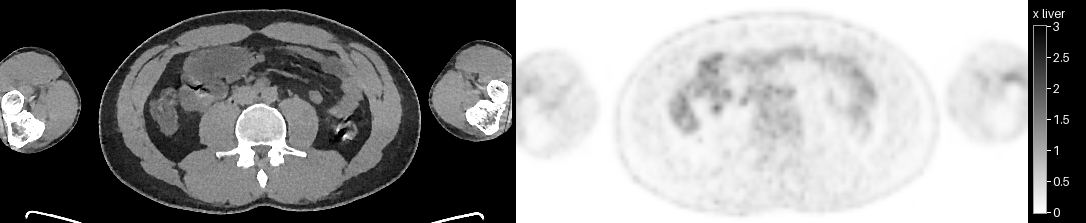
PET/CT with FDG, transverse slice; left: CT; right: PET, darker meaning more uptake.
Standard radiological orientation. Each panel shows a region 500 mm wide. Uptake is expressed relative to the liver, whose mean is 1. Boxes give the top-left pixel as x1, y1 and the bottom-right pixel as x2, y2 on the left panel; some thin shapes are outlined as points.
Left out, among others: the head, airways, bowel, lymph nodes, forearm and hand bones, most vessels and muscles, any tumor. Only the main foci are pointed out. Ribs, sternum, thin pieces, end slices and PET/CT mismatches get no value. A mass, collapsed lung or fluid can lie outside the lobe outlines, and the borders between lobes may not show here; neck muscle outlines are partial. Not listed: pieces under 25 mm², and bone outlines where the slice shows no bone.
Abdomen.
Aorta at x1=261 y1=87 x2=277 y2=102. Inferior vena cava x1=235 y1=89 x2=257 y2=105: mean uptake 0.9 times the liver's. Left deep back muscles, x1=271 y1=158 x2=337 y2=200, mean uptake 0.2 times the liver's. The right deep back muscles are at x1=188 y1=159 x2=257 y2=203, mean uptake 0.2 times the liver's. Left psoas x1=281 y1=99 x2=316 y2=146: mean uptake 0.2 times the liver's. Right psoas, x1=200 y1=102 x2=236 y2=147, mean uptake 0.2 times the liver's. Vertebrae (parts of two levels) x1=216 y1=104 x2=306 y2=165 and x1=245 y1=159 x2=251 y2=165 and x1=258 y1=172 x2=268 y2=186: mean uptake 0.6 times the liver's.